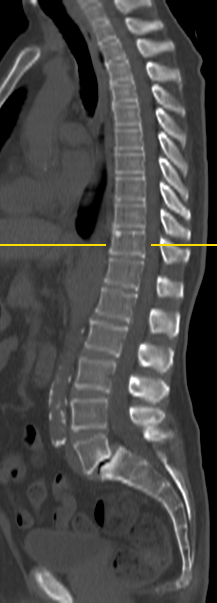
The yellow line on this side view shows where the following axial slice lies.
The line crosses the T11 vertebral body.
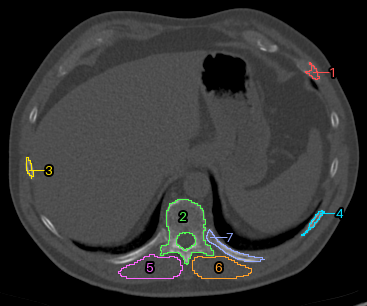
Transverse CT slice, bone window.
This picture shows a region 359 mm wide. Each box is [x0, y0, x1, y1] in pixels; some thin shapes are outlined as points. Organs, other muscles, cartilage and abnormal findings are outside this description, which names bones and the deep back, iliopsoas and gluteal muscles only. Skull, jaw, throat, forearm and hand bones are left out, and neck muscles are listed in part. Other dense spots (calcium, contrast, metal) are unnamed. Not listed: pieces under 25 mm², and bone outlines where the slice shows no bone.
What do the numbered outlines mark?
1: left rib 7
2: T11
3: right rib 9
4: left rib 10
5: right paraspinal muscles
6: left paraspinal muscles
7: left rib 11
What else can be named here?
Left rib 8: [331, 111, 337, 126]
Left rib 9: [331, 157, 337, 175]
Right rib 8: [29, 107, 37, 121]
Right rib 10: [40, 214, 59, 236]
Right rib 11: outline 162,229 165,232 165,239 152,245 137,257 123,263 106,261 106,259 113,259 139,250 154,240